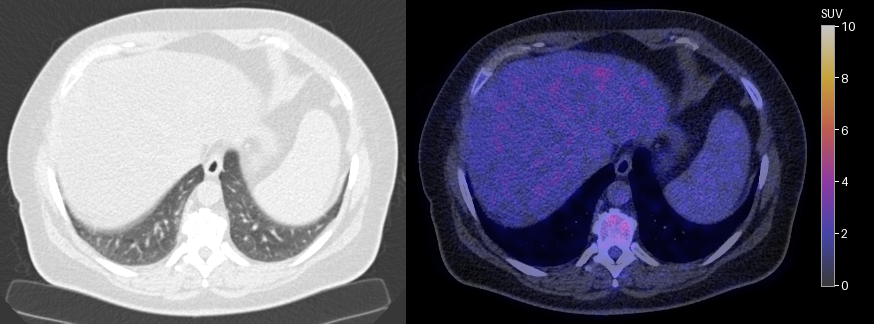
18F-FDG PET/CT, transverse slice (lung window); left: CT; right: fused PET/CT.
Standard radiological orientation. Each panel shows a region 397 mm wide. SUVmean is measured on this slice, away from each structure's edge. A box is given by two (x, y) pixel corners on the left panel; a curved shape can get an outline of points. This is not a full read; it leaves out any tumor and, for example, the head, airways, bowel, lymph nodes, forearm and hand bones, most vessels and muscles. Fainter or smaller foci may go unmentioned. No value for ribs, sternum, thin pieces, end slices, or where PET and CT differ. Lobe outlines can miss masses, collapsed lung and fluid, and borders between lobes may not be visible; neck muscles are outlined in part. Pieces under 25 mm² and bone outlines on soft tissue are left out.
Level of the lung bases and upper abdomen.
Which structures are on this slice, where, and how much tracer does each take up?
Structures:
- Liver: (55, 51)-(258, 223); SUVmean about 2.1
- Left lower lobe: outline (228, 148) (235, 148) (240, 154) (244, 178) (255, 201) (270, 216) (287, 224) (306, 224) (321, 216) (338, 198) (348, 174) (337, 215) (297, 255) (280, 261) (248, 258) (230, 236) (230, 222) (219, 179); SUVmean about 0.6
- Right lower lobe: outline (199, 163) (203, 168) (203, 179) (184, 202) (177, 241) (171, 252) (154, 263) (141, 266) (115, 263) (93, 249) (71, 223) (65, 203) (76, 217) (93, 227) (114, 228) (131, 222) (149, 210); SUVmean about 0.7
- Spleen: (255, 110)-(340, 219); SUVmean about 1.8
- Stomach: (259, 130)-(275, 153) and (253, 156)-(260, 164)
- Aorta: (196, 180)-(221, 204); SUVmean about 1.7
- Inferior vena cava: (176, 147)-(200, 169); SUVmean about 1.8
- Left deep back muscles: (210, 267)-(263, 289); SUVmean about 0.8
- Right deep back muscles: (142, 267)-(200, 292); SUVmean about 0.8
- Vertebrae (parts of two levels): (184, 209)-(224, 263) and (193, 262)-(218, 276); SUVmean about 2.8
- Right ribs: (61, 68)-(81, 95) and (50, 171)-(66, 219) and (167, 244)-(187, 265) and (99, 259)-(135, 275)
- Left ribs: (332, 79)-(352, 109) and (349, 156)-(357, 189) and (293, 234)-(328, 264) and (221, 243)-(248, 264)